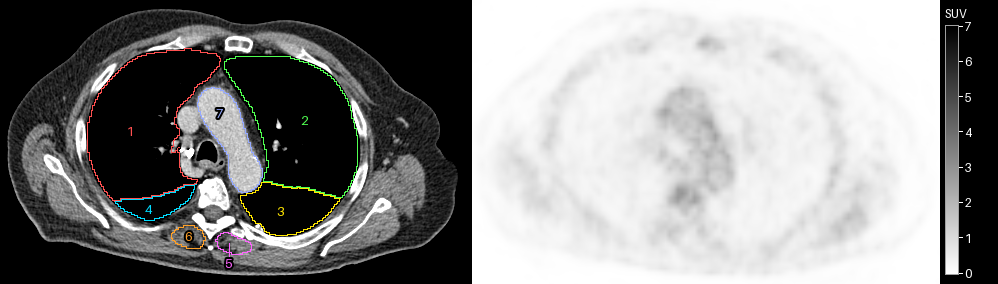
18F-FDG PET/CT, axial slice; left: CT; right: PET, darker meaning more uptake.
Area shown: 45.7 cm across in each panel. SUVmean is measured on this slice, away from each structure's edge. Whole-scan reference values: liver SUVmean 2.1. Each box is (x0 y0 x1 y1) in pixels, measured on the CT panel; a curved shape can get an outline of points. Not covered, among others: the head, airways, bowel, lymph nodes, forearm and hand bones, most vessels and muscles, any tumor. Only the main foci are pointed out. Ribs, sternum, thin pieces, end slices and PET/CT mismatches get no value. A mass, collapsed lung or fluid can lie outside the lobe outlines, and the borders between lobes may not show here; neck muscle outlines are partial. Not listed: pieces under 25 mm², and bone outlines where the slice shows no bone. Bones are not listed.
Thoracic level.
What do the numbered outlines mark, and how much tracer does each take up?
1: upper lobe of the right lung, mean SUV 0.4, well below the liver
2: upper lobe of the left lung, mean SUV 0.4, well below the liver
3: lower lobe of the left lung, mean SUV 0.3, well below the liver
4: lower lobe of the right lung, mean SUV 0.3, well below the liver
5: left paraspinal muscles, mean SUV 0.8
6: right paraspinal muscles, mean SUV 1.0
7: aorta, mean SUV 1.6, below the liver